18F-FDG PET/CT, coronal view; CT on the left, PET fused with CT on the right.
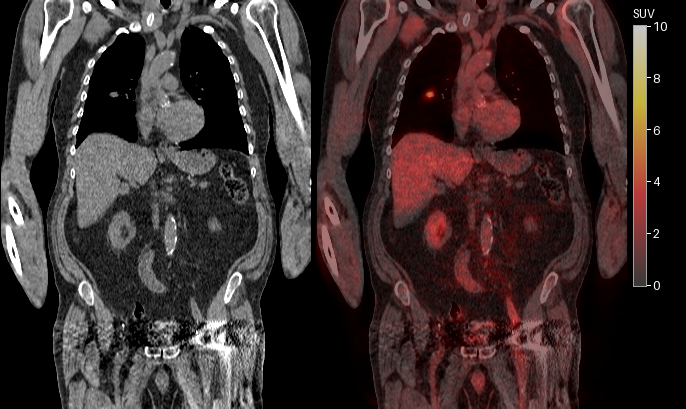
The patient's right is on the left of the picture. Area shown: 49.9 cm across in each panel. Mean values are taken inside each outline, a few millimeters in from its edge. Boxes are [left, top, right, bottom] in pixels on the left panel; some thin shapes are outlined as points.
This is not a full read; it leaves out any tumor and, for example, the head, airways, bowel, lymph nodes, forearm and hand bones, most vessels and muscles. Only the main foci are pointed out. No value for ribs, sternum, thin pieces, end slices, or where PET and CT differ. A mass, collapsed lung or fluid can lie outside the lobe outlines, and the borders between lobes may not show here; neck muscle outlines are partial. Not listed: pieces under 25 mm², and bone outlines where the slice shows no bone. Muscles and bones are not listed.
The plane lies in the middle of the trunk.
Anatomy and uptake:
Urinary bladder: [165, 334, 170, 340]
Left kidney: [208, 218, 219, 230]
Right kidney: [108, 212, 135, 249]; SUVmean about 2.6
Liver: [75, 133, 156, 226]; SUVmean about 2.4
Left lower lobe: [180, 103, 248, 151]; SUVmean about 0.2
Right lower lobe: [76, 96, 135, 147]; SUVmean about 0.4
Right middle lobe: [112, 86, 134, 115] and [94, 88, 110, 95]; SUVmean about 0.6
Left upper lobe: [179, 28, 236, 119]; SUVmean about 0.5
Right upper lobe: [89, 34, 143, 95]; SUVmean about 0.4
Pancreas: [197, 182, 207, 188]
Stomach: [167, 150, 215, 173]; SUVmean about 1.3
Left thyroid lobe: [171, 0, 179, 10]
Right thyroid lobe: [153, 2, 159, 10]
Myocardium: outline 183,98 193,99 203,107 205,125 203,130 194,138 171,140 166,134 166,126 171,133 182,135 183,133 189,133 199,125 200,118 197,111 189,104 178,102 179,99; SUVmean about 1.4
Left atrium: [160, 105, 174, 125]
Right atrium: [136, 98, 156, 128]; SUVmean about 1.8
Left ventricle: [167, 103, 199, 134]; SUVmean about 2.2
Aorta: [148, 53, 173, 100] and [164, 214, 175, 252]; SUVmean about 2.0
Left iliac or femoral artery: [191, 300, 203, 324]; SUVmean about 3.2
Right external iliac or femoral artery: [119, 325, 123, 337]
Right femoral artery: [116, 349, 119, 355]
Right femoral vein: [121, 332, 128, 355]
Inferior vena cava: [152, 203, 157, 228] and [139, 126, 151, 140] and [139, 148, 149, 157]
Portal and splenic vein: [119, 171, 134, 183] and [188, 180, 195, 187]
Pulmonary artery: [159, 73, 177, 89]; SUVmean about 2.0
Focal uptake in the right lung field, in or next to the right middle lobe, at [111, 90, 115, 97]: peak SUV 5.5 in this picture.